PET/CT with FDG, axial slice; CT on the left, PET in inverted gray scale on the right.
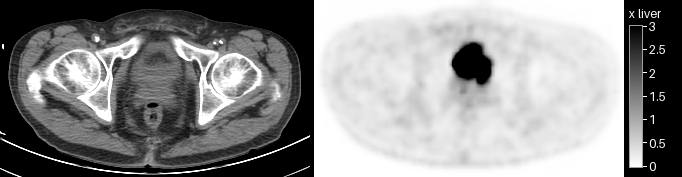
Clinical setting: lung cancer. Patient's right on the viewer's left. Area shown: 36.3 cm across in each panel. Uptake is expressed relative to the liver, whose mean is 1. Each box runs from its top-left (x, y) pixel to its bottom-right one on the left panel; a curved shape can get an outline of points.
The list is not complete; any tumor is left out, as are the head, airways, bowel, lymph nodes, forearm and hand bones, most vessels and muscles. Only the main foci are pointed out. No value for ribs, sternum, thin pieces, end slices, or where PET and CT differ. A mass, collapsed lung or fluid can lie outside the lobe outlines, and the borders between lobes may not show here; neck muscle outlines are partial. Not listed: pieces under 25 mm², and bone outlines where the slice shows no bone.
Pelvis.
Structures:
Urinary bladder: (132, 42) to (181, 88); peak over 3 x liver, where the scale ends
Left femoral artery: (214, 39) to (224, 44)
Right femoral artery: (92, 34) to (98, 41)
Left femoral vein: (207, 42) to (213, 48)
Right femoral vein: (100, 38) to (105, 44)
Left gluteus maximus: outline (269, 109) (277, 111) (275, 122) (266, 130) (247, 139) (189, 154) (168, 154) (173, 146) (191, 137) (213, 128) (255, 118); mean uptake 0.3 times the liver's
Right gluteus maximus: outline (28, 103) (57, 111) (114, 136) (127, 143) (132, 148) (132, 153) (123, 154) (68, 140) (39, 121) (29, 110); mean uptake 0.3 times the liver's
Right gluteus medius: (22, 60) to (30, 77)
Left iliopsoas: (228, 36) to (252, 50); mean uptake 0.3 times the liver's
Right iliopsoas: (64, 32) to (87, 46)
Left acetabulum, superior pubic ramus and ischium: outline (180, 41) (218, 53) (218, 58) (206, 71) (206, 82) (233, 100) (203, 124) (198, 122) (200, 69) (194, 61) (179, 55); mean uptake 0.4 times the liver's
Right acetabulum, superior pubic ramus and ischium: outline (134, 38) (135, 52) (129, 57) (119, 59) (111, 68) (111, 118) (108, 121) (78, 96) (106, 77) (106, 69) (95, 52) (119, 46); mean uptake 0.5 times the liver's
Left femur: (211, 53) to (261, 100); mean uptake 0.2 times the liver's
Right femur: (29, 49) to (100, 100); mean uptake 0.3 times the liver's